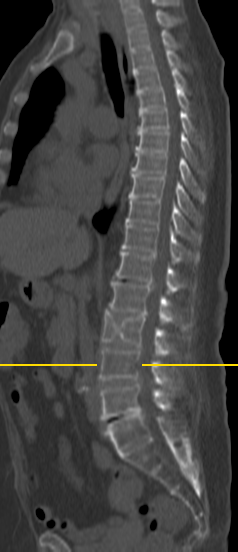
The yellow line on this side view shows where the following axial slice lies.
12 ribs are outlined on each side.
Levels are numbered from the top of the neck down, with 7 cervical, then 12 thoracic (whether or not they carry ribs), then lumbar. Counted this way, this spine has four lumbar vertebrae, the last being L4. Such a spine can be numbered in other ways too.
Level: L3.
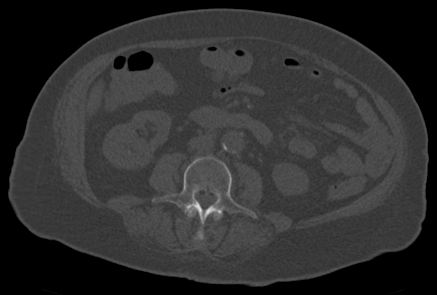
Transverse CT slice, bone window.
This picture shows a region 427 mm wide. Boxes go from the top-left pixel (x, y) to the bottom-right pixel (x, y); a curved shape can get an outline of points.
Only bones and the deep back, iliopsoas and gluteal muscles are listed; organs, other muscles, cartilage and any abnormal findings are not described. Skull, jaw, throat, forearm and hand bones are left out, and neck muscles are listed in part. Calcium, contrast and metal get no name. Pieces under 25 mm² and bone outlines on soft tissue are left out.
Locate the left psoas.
At (238, 165) to (262, 204).
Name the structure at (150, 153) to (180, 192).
Right psoas.
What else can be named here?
Part of L2: (189, 208) to (195, 216)
Left deep back muscles: (209, 217) to (268, 256)
L3 vertebra: outline (200, 157) (214, 157) (225, 163) (231, 174) (229, 196) (235, 204) (252, 211) (255, 216) (224, 209) (220, 215) (210, 212) (203, 224) (194, 207) (184, 210) (171, 201) (152, 201) (153, 197) (180, 193) (184, 187) (184, 171)
Right deep back muscles: (127, 207) to (195, 250)